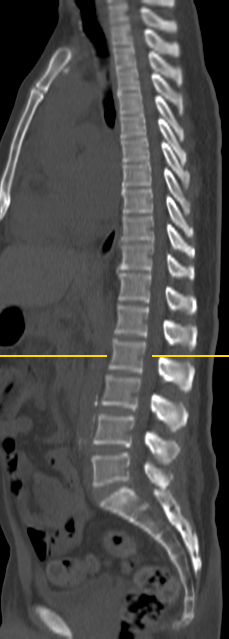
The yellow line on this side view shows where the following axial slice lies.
The line crosses the L2 vertebral body.
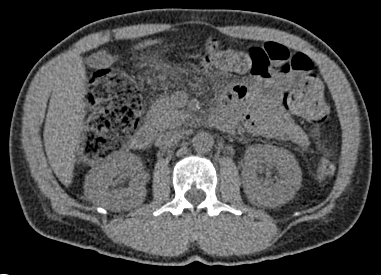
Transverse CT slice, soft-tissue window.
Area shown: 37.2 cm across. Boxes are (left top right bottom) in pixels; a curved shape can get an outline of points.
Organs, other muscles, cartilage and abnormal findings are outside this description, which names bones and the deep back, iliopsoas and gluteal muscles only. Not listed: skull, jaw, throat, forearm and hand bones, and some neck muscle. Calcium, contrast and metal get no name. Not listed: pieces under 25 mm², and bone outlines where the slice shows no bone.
Labeled structures:
- L2: (155 157 240 214)
- Left paraspinal muscles: (199 214 272 253)
- Right paraspinal muscles: (110 215 190 253)
- Left psoas muscle: (219 158 240 200)
- Right psoas muscle: (153 163 169 199)